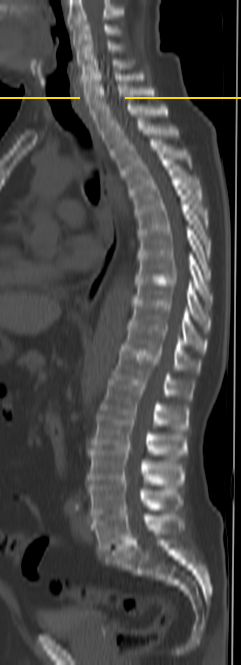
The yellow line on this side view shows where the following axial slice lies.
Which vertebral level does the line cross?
Level: C7.
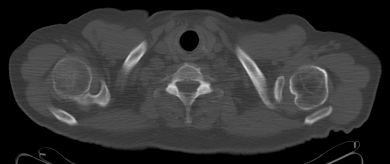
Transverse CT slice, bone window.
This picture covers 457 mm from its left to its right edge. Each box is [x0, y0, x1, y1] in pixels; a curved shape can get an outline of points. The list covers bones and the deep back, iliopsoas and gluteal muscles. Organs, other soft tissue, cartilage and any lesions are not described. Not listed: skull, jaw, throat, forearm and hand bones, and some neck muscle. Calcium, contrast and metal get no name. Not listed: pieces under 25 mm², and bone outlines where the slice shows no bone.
Structures:
C7 vertebra: outline 184,64 198,68 202,74 216,79 209,85 211,91 198,95 192,101 188,113 190,122 185,121 187,113 182,101 165,90 168,85 165,81 159,81 159,78 173,74
Part of T1: [154, 89, 159, 96] and [217, 90, 221, 96]
Left clavicle: outline 237,49 255,64 265,79 267,91 283,108 272,109 264,103 240,60
Right clavicle: [122, 42, 145, 74]
Left humerus: [289, 65, 328, 110]
Right humerus: [52, 57, 92, 101]
Left scapula: [305, 106, 330, 123] and [272, 77, 286, 105]
Right scapula: [78, 79, 110, 106] and [48, 105, 75, 123]
Left deep back muscles (part): [194, 97, 217, 123]
Right deep back muscles (part): [157, 96, 181, 121]